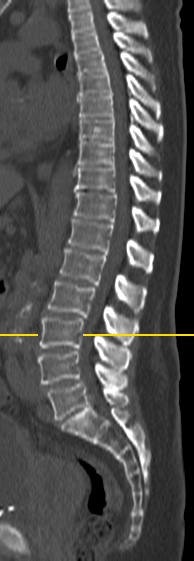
The yellow line on this side view shows where the following axial slice lies.
The line crosses the L3 vertebral body.
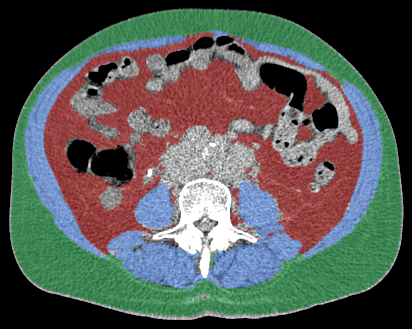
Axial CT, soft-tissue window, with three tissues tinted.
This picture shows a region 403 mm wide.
Body composition at L3:
Green: subcutaneous fat, 282 cm²
Red: visceral fat, 253 cm²
Blue: skeletal muscle, 169 cm²